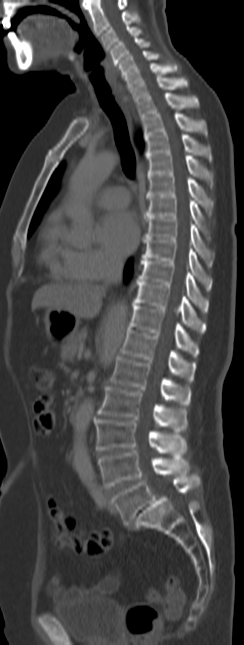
Sagittal CT following the curve of the spine, bone window.
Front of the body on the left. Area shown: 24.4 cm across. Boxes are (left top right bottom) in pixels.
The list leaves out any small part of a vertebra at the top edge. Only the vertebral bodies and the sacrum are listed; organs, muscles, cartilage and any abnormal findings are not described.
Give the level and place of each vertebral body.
C2: (89 0 108 35) (only partly shown). C3 at (102 31 115 46). C4: (111 44 126 59). C5: (120 58 134 71). C6: (125 69 140 84). C7 at (132 85 146 98). T1: (138 99 155 114). The T2 vertebra is at (142 117 163 134). T3: (147 135 169 152). T4: (150 155 172 173). T5: (150 174 173 194). T6: (148 195 177 215). The T7 vertebra is at (148 219 177 237). T8: (145 240 175 260). The T9 vertebra is at (142 263 173 281). The T10 vertebra is at (137 282 169 305). The T11 vertebra is at (132 306 163 332). T12: (123 331 156 358). The L1 vertebra is at (112 358 149 386). The L2 vertebra is at (102 387 141 416). L3: (96 420 134 449). The L4 vertebra is at (99 453 139 485). L5 at (113 483 151 519). Sacrum and coccyx at (135 495 212 629).